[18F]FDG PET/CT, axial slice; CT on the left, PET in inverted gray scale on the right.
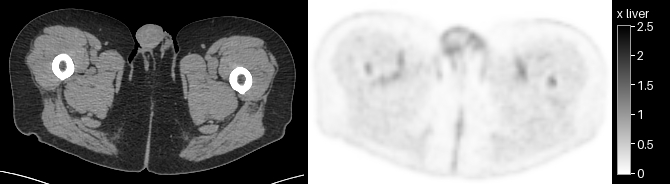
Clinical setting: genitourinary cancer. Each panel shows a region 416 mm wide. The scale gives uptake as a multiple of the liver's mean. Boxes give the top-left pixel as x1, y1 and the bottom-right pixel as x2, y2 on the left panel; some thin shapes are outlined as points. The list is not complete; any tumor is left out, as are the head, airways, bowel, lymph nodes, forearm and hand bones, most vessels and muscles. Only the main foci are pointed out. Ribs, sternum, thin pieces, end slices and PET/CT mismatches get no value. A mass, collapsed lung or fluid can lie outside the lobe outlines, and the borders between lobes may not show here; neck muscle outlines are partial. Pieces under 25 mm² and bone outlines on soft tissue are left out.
Level of the upper thighs, below the pelvic bones.
Structures:
- Left gluteus maximus: x1=187 y1=106 x2=261 y2=159; about 0.3 x liver
- Right gluteus maximus: x1=44 y1=100 x2=111 y2=151; about 0.3 x liver
- Left femur: x1=229 y1=66 x2=251 y2=94; about 0.5 x liver
- Right femur: x1=52 y1=53 x2=73 y2=79; about 0.4 x liver